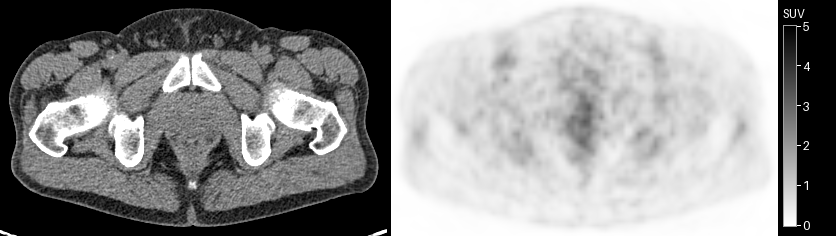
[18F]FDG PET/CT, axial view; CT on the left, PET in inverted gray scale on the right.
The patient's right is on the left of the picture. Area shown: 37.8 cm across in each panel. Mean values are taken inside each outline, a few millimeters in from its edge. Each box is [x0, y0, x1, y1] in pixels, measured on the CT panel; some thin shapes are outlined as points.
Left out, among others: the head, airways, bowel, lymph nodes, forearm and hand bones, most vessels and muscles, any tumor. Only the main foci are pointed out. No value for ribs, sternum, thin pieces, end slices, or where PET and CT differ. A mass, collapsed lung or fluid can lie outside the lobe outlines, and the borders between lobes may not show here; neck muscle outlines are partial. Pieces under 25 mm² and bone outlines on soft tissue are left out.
Pelvic level.
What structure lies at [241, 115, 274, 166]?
Left ischium, SUVmean about 1.4.
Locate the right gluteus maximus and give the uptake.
At [25, 156, 175, 209]; SUVmean about 0.5.
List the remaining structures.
Left iliopsoas: [275, 58, 314, 91]; SUVmean about 0.8
Left pubic bone: [192, 53, 220, 91]; SUVmean about 1.7
Right femur: [29, 91, 118, 157]; SUVmean about 0.7
Right ischium: [112, 116, 143, 166]; SUVmean about 1.4
Right iliopsoas: [69, 64, 101, 89]; SUVmean about 0.7
Coccyx or lowest sacrum: [189, 182, 195, 188]
Left femur: [270, 87, 346, 154]; SUVmean about 0.7
Right pubic bone: [162, 56, 189, 92]; SUVmean about 1.5
Left gluteus maximus: [207, 149, 358, 208]; SUVmean about 0.5